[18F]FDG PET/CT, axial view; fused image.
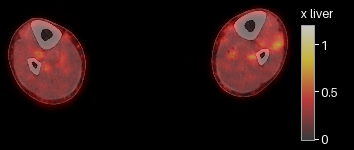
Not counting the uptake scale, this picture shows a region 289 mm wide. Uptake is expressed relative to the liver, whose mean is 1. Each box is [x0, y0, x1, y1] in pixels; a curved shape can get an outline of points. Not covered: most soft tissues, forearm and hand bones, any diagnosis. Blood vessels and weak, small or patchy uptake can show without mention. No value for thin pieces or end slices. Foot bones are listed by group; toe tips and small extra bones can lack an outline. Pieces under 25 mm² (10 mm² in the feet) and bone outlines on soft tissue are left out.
The slice passes through the lower legs.
Outlined structures:
- Left fibula: [257, 48, 269, 64]
- Right fibula: [28, 57, 40, 75]
- Left tibia: [235, 9, 266, 39]; mean uptake 0.1 times the liver's
- Right tibia: [31, 19, 60, 50]; mean uptake 0.1 times the liver's